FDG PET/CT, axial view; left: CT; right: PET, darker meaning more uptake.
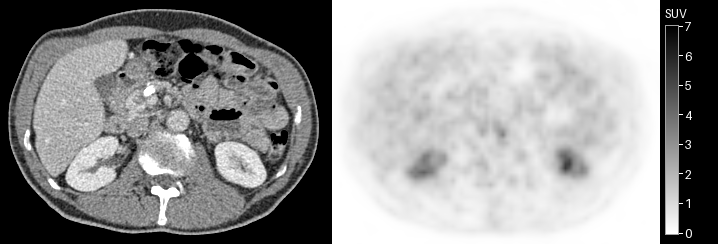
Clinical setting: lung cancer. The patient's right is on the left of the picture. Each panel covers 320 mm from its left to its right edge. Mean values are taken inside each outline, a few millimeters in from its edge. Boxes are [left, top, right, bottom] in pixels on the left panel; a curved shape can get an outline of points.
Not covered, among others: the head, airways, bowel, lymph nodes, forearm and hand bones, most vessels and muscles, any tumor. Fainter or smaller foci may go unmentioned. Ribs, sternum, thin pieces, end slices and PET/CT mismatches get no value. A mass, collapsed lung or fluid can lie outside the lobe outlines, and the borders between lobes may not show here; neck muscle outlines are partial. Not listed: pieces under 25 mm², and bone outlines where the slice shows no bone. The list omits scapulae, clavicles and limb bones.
The slice passes through the abdomen.
Gallbladder, [94, 75, 118, 100], SUVmean about 0.8, below the liver. The left kidney is at [215, 142, 265, 187], SUVmean about 2.5, above the liver. Right kidney [66, 136, 118, 191]: SUVmean about 2.1, above the liver. Liver, [32, 39, 127, 175], SUVmean about 1.4. Pancreas [125, 90, 141, 110]: SUVmean about 1.4, similar to the liver. The stomach is at [125, 62, 144, 81], SUVmean about 1.0, below the liver. The aorta is at [166, 110, 188, 130], SUVmean about 1.3, similar to the liver. Inferior vena cava [126, 115, 148, 135]: SUVmean about 1.1, below the liver. Left deep back muscles, [169, 193, 241, 226], SUVmean about 0.5. The right deep back muscles are at [83, 195, 158, 223], SUVmean about 0.5. The left psoas is at [191, 145, 214, 183], SUVmean about 0.8. Right psoas [120, 156, 139, 183]: SUVmean about 1.0. Vertebrae (parts of two levels): [172, 135, 192, 157] and [140, 157, 166, 174] and [178, 183, 183, 191] and outline 152,187 160,187 163,190 175,189 179,192 179,195 173,195 166,201 163,210 165,216 163,225 158,223 160,196 152,194. The right ribs are at [25, 130, 30, 147] and [49, 179, 59, 187]. Left ribs: [296, 107, 301, 121] and [277, 167, 285, 175].
Increased uptake in or close to the left kidney lies at [230, 155, 239, 171]; peak SUV 5.4 in this picture.